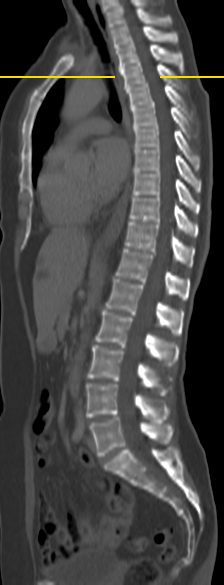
Sagittal CT along the spine; the yellow line, broken over the vertebra, marks the level of the next picture.
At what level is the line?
The slice is at T4.
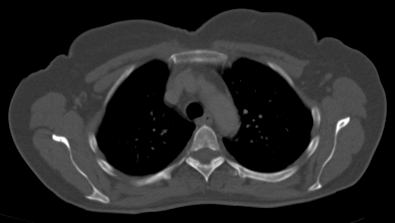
Transverse CT slice, bone window.
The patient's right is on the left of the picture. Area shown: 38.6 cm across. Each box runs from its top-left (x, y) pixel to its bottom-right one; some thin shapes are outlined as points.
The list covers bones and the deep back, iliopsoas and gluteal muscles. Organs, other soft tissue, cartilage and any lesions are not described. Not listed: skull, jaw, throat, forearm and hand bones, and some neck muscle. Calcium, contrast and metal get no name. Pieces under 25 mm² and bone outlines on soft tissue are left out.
Labeled structures:
T4 vertebra: (190, 126) to (219, 149) and outline (187, 158) (197, 160) (201, 164) (209, 164) (221, 158) (223, 160) (220, 165) (212, 170) (206, 180) (202, 173) (186, 162)
Left 2nd rib: (269, 63) to (292, 85)
Left 3rd rib: (312, 107) to (319, 125)
Left 4th rib: (307, 137) to (317, 157)
Left 5th rib: outline (227, 160) (258, 174) (276, 174) (293, 167) (296, 169) (289, 176) (270, 182) (240, 175)
Right 2nd rib: (106, 66) to (134, 102)
Right 3rd rib: (90, 135) to (95, 152)
Right 4th rib: (98, 160) to (115, 176)
Right 5th rib: (136, 150) to (189, 183)
Sternum: (173, 49) to (223, 62)
Left scapula: outline (345, 117) (348, 117) (349, 121) (338, 132) (333, 154) (320, 173) (321, 186) (310, 190) (309, 188) (317, 180) (322, 165) (333, 148) (336, 124)
Right scapula: outline (53, 134) (67, 139) (73, 161) (91, 183) (107, 196) (107, 202) (88, 197) (92, 192) (91, 185) (73, 164) (66, 146) (55, 141) (52, 138)
Left deep back muscles: (212, 169) to (240, 189)
Right deep back muscles: (170, 169) to (202, 191)